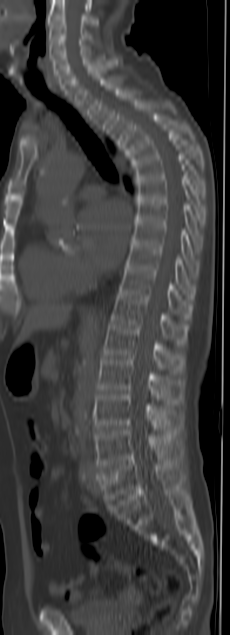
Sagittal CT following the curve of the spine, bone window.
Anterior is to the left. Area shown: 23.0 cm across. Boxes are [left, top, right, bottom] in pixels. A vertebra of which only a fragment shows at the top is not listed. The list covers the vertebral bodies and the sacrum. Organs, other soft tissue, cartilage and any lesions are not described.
The vertebral bodies shown are:
C2: [48, 0, 65, 24] (cut by the top edge)
C3: [49, 25, 66, 39]
C4: [49, 40, 65, 55]
C5: [53, 60, 67, 71]
C6: [59, 73, 73, 85]
C7: [68, 84, 82, 99]
T1: [79, 95, 94, 111]
T2: [93, 105, 114, 125]
T3: [109, 119, 130, 140]
T4: [121, 129, 143, 150]
T5: [130, 143, 157, 164]
T6: [136, 163, 162, 179]
T7: [138, 180, 166, 199]
T8: [137, 200, 167, 220]
T9: [133, 225, 166, 244]
T10: [127, 245, 160, 269]
T11: [120, 273, 154, 296]
T12: [113, 305, 146, 325]
L1: [104, 329, 137, 355]
L2: [97, 360, 133, 389]
L3: [94, 395, 130, 424]
L4: [95, 433, 133, 464]
L5: [100, 465, 139, 499]
Sacrum and coccyx: [109, 490, 201, 624]